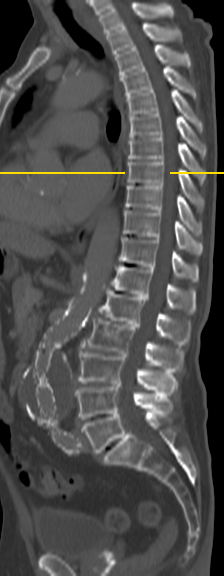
The yellow line on this side view shows where the following axial slice lies.
The line runs through the body of T8.
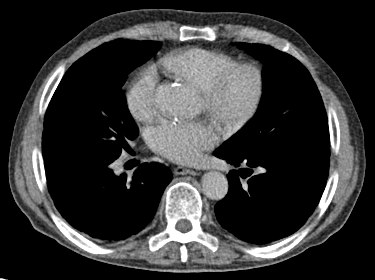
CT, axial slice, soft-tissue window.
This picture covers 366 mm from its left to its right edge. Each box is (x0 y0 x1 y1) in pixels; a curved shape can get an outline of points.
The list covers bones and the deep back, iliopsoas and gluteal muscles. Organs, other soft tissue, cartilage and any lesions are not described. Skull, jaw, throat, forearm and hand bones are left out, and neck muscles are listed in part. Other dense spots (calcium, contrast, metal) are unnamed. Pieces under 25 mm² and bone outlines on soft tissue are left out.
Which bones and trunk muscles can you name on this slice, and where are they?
The part of T7 is at (181 245 186 261). The T8 vertebra is at (149 183 217 250). Left rib 6: (329 111 339 153). Left rib 7 at (318 175 336 216). The left rib 8 is at outline 304,232 296,244 276,256 257,256 246,251 277,245. The right rib 6 is at outline 60,68 63,68 62,76 49,98 45,111 40,113 44,89 50,78. Right rib 7 at (34 151 45 191). Right rib 8 at outline 54,217 94,245 111,251 94,253 86,250 61,231. Sternum: (180 26 214 39). The left paraspinal muscles are at (189 245 233 262). Right paraspinal muscles at (137 243 179 261).